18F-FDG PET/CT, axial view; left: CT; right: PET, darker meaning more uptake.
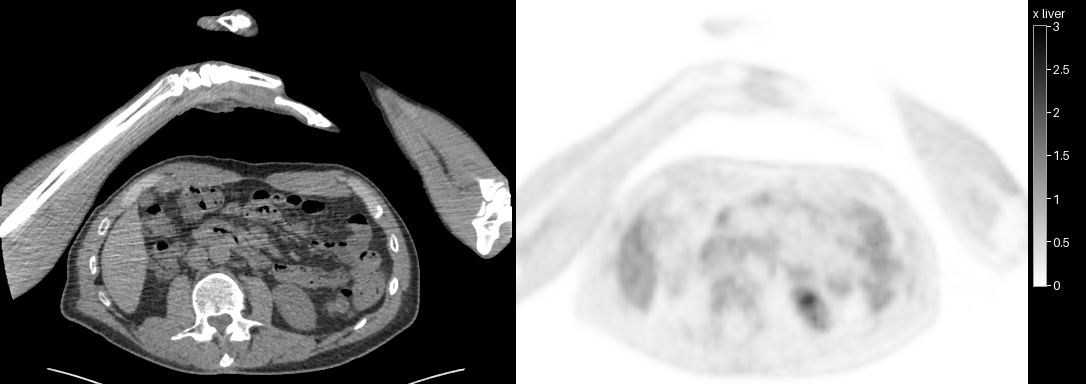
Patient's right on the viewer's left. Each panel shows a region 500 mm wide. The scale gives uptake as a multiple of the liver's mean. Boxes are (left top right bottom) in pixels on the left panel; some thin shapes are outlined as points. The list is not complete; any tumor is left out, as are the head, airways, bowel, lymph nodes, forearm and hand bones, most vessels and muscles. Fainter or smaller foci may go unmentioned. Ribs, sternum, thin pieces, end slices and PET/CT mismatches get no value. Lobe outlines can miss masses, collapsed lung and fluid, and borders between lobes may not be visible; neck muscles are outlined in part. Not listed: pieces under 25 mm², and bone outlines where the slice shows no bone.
Abdominal level.
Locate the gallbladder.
At (138 190 155 207).
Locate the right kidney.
At (155 288 163 298).
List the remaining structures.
Right ribs: (98 218 108 234) and (91 257 96 273) and (100 294 108 305)
Right psoas: (167 278 191 325); mean uptake 0.2 times the liver's
Right deep back muscles: (141 332 220 366); mean uptake 0.3 times the liver's
Vertebrae (parts of two levels): (172 274 259 340) and (220 355 233 365); mean uptake 0.7 times the liver's
Left psoas: (248 278 270 320); mean uptake 0.2 times the liver's
Left deep back muscles: (234 331 307 366); mean uptake 0.2 times the liver's
Inferior vena cava: (186 246 206 268); mean uptake 0.8 times the liver's
Left ribs: (391 235 397 251) and (391 278 397 294) and (355 320 365 328)
Left humerus: (473 188 511 253); mean uptake 0.1 times the liver's
Left kidney: (273 285 318 330); mean uptake 1.3 times the liver's
Aorta: (209 245 229 264); mean uptake 0.7 times the liver's
Liver: (101 206 148 313); mean uptake on this slice 0.9 times the whole liver's mean
On PET there is increased uptake at (288 297 295 303), in or next to the left kidney (peak uptake 2.2 times the liver's mean).